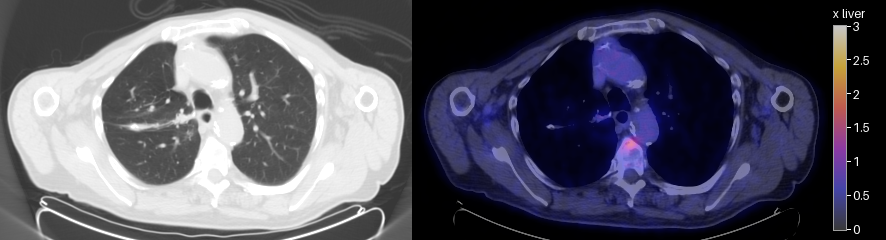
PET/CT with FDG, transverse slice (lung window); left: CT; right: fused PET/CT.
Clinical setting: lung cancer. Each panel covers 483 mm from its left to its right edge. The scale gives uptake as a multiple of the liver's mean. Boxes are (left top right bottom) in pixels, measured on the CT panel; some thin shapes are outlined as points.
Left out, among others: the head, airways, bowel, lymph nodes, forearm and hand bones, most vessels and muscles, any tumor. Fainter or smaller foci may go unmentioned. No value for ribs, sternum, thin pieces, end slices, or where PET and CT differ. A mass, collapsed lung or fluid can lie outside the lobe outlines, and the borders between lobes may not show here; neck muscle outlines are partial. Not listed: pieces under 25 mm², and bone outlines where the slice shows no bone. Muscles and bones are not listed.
Chest.
On this slice:
Left lower lobe: (232 146 298 184); mean uptake 0.2 times the liver's
Right lower lobe: (118 132 200 184); mean uptake 0.2 times the liver's
Left upper lobe: (206 33 315 168); mean uptake 0.2 times the liver's
Right upper lobe: (101 42 199 174); mean uptake 0.2 times the liver's
Aorta: (187 50 227 83) and (217 109 242 144); mean uptake 0.6 times the liver's